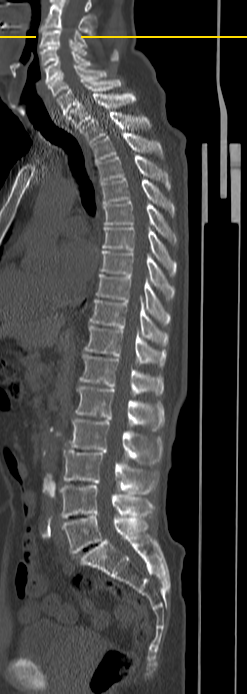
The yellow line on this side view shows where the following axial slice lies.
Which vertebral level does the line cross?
The slice is at C3.
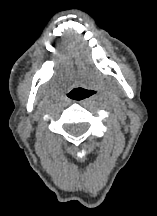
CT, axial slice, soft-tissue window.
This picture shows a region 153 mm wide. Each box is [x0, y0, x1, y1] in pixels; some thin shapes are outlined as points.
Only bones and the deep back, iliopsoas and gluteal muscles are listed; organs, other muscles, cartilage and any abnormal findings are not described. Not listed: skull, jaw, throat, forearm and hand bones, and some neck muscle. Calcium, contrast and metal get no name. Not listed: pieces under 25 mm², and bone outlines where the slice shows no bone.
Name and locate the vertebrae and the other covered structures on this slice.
| Structure | Location |
|---|---|
| part of C2 | [77, 152, 83, 157] |
| C3 vertebra | [50, 104, 107, 145] |